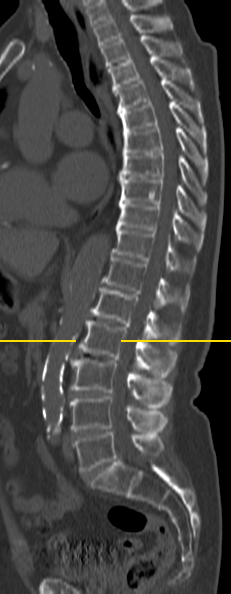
The yellow line on this side view shows where the following axial slice lies.
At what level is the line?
Level: L2.
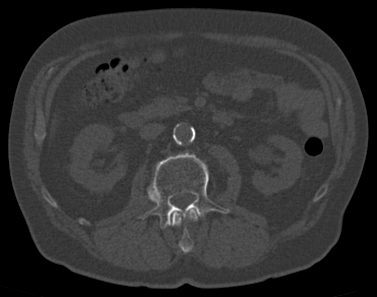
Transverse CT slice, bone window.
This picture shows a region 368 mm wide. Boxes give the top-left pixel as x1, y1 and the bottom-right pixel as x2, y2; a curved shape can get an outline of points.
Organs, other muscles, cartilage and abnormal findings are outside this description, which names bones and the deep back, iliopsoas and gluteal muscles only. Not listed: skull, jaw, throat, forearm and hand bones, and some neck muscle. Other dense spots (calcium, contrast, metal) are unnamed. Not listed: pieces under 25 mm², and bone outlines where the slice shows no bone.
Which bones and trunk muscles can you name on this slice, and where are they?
| Structure | Location |
|---|---|
| part of L1 | x1=179 y1=230 x2=193 y2=252 and x1=172 y1=211 x2=181 y2=224 and x1=188 y1=209 x2=196 y2=219 |
| L2 vertebra | x1=139 y1=153 x2=228 y2=227 |
| left 11th rib | x1=314 y1=183 x2=327 y2=201 |
| right 11th rib | x1=42 y1=186 x2=56 y2=207 |
| right 12th rib | x1=78 y1=219 x2=88 y2=224 |
| left deep back muscles | x1=195 y1=214 x2=264 y2=264 |
| right deep back muscles | x1=97 y1=222 x2=176 y2=267 |
| left psoas | x1=214 y1=148 x2=239 y2=201 |
| right psoas | x1=131 y1=169 x2=147 y2=210 |